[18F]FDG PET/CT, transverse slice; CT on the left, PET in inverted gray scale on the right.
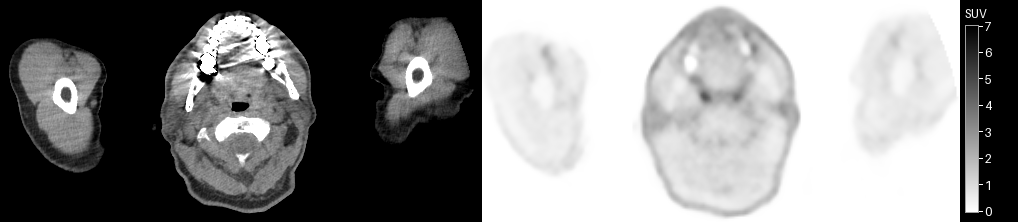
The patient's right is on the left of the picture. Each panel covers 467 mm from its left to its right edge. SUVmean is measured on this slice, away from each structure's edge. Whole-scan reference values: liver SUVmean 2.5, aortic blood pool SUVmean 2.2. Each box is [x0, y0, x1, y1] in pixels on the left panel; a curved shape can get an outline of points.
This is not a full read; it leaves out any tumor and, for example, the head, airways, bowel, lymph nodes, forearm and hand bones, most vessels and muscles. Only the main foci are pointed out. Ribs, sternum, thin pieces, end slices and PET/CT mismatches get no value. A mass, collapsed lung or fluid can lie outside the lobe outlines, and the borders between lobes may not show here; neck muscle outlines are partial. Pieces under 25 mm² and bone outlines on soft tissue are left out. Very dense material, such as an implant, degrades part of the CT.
Level of the upper cervical spine.
Left humerus, [406, 56, 431, 96], mean SUV 0.3. Right humerus, [53, 77, 77, 113], mean SUV 0.3. Cervical vertebrae (parts of two levels) [225, 117, 267, 139] and [215, 121, 224, 141] and [197, 129, 207, 139]: mean SUV 0.9.
There is a focus of increased uptake at the level of the upper neck, right of the midline, in front of the spine (SUV up to 4.7 here), at [218, 91, 228, 101].